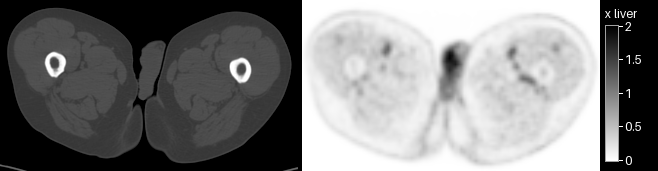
18F-FDG PET/CT, axial view (bone window); CT on the left, PET in inverted gray scale on the right.
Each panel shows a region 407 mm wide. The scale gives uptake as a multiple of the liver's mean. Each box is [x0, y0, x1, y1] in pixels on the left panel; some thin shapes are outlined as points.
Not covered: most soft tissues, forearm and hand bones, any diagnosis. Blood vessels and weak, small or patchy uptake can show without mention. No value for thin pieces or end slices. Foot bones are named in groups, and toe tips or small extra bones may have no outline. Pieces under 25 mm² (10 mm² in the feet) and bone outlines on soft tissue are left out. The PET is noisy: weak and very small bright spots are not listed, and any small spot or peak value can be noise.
Thighs.
Anatomy and uptake:
Left gluteus maximus: [199, 99, 242, 140]; about 0.3 x liver
Right gluteus maximus: [58, 113, 88, 133]; about 0.3 x liver
Left femur: [229, 56, 251, 84]; about 0.3 x liver
Right femur: [44, 51, 66, 77]; about 0.2 x liver
Increased uptake between the thighs covers [138, 44, 161, 99] (up to 1.9 x liver).